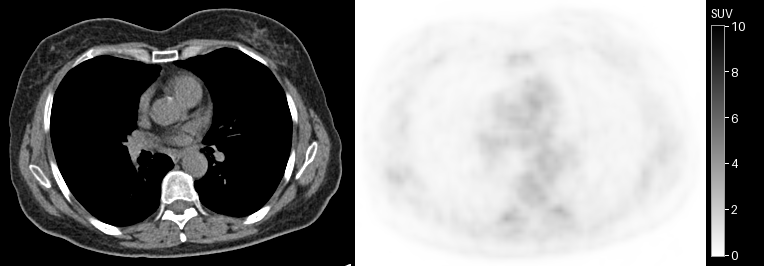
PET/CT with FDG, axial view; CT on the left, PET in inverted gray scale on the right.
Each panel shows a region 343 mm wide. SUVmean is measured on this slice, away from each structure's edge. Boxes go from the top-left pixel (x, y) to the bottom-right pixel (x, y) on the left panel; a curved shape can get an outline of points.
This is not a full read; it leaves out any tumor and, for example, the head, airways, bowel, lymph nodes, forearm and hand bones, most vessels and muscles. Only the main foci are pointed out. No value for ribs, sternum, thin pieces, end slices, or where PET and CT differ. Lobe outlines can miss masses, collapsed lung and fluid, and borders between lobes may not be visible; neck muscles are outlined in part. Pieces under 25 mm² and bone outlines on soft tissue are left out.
Thoracic level.
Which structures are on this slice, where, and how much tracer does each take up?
Structures:
- Left lower lobe: (195, 151) to (286, 216); SUVmean 0.6
- Right lower lobe: (65, 154) to (172, 225); SUVmean 0.6
- Right middle lobe: (73, 94) to (137, 156); SUVmean 0.7
- Left upper lobe: (176, 48) to (291, 162); SUVmean 0.4
- Right upper lobe: (50, 56) to (160, 181); SUVmean 0.4
- Left atrium: (172, 133) to (183, 142)
- Right atrium: (138, 89) to (151, 115)
- Aorta: (150, 97) to (181, 124) and (181, 151) to (207, 178); SUVmean 2.0
- Junction of the right ventricular outflow tract and the main pulmonary artery: (168, 74) to (201, 105); SUVmean 1.8
- Pulmonary artery: (132, 142) to (146, 152) and (218, 153) to (224, 159)
- Left deep back muscles: (187, 219) to (223, 239); SUVmean 1.4
- Right deep back muscles: (142, 222) to (178, 242); SUVmean 1.4
- Left scapula: (297, 143) to (316, 176)
- Right scapula: (30, 165) to (49, 186)
- Sternum: (150, 50) to (178, 61)
- Vertebrae (parts of two levels): (162, 171) to (195, 202) and (162, 211) to (197, 227) and (181, 234) to (184, 241); SUVmean 2.1
- Right ribs: (73, 49) to (94, 65) and (44, 96) to (52, 130) and (51, 163) to (69, 201) and (92, 220) to (120, 233)
- Left ribs: (239, 47) to (266, 65) and (287, 96) to (297, 122) and (285, 153) to (294, 181) and (195, 197) to (198, 206) and (244, 208) to (268, 222)